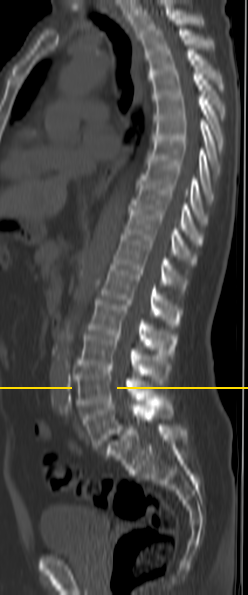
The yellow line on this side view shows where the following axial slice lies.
The slice is at L4.
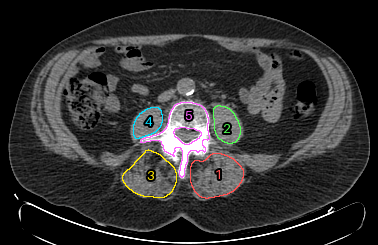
Transverse CT slice, soft-tissue window.
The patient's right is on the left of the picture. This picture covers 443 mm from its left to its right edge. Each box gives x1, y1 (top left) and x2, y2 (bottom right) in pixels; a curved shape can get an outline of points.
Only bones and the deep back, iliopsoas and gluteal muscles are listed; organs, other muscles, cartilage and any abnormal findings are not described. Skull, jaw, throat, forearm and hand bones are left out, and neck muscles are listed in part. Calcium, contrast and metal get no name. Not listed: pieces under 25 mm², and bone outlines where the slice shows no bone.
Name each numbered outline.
1: left paraspinal muscles
2: left psoas muscle
3: right paraspinal muscles
4: right psoas muscle
5: L4
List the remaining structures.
Part of L5: x1=203 y1=140 x2=207 y2=146